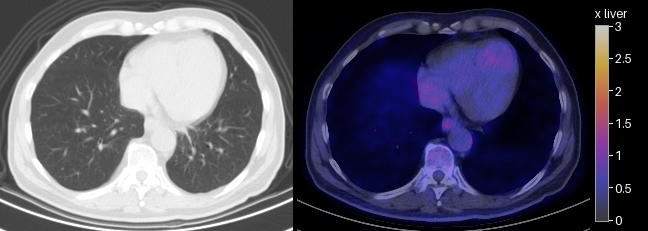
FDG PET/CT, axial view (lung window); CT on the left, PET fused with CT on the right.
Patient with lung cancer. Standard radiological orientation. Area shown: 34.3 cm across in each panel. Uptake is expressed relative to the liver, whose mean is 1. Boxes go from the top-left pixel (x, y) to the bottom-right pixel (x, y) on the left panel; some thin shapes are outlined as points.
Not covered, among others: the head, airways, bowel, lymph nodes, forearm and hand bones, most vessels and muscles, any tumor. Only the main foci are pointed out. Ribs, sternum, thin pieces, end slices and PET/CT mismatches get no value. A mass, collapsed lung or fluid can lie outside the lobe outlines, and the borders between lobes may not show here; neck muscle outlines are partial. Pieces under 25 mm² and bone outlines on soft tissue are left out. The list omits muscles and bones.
Chest.
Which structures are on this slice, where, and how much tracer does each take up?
Outlined structures:
- Left lower lobe: (165, 95) to (262, 193); mean uptake 0.2 times the liver's
- Right lower lobe: (30, 68) to (144, 190); mean uptake 0.3 times the liver's
- Right middle lobe: (48, 35) to (149, 79); mean uptake 0.2 times the liver's
- Left upper lobe: outline (205, 30) (218, 33) (230, 42) (249, 64) (260, 94) (237, 95) (218, 102) (226, 85) (227, 64) (213, 36); mean uptake 0.1 times the liver's
- Myocardium: outline (194, 39) (207, 40) (217, 49) (222, 65) (221, 80) (209, 111) (198, 119) (183, 121) (164, 104) (160, 88) (181, 50); mean uptake 0.6 times the liver's
- Right atrium: (120, 67) to (156, 109); mean uptake 0.7 times the liver's
- Left ventricle: (169, 45) to (214, 112); mean uptake 0.6 times the liver's
- Right ventricle: (135, 40) to (189, 88); mean uptake 0.5 times the liver's
- Aorta: (151, 127) to (175, 150); mean uptake 0.6 times the liver's
- Inferior vena cava: (122, 96) to (130, 107)